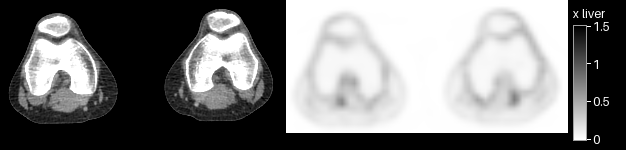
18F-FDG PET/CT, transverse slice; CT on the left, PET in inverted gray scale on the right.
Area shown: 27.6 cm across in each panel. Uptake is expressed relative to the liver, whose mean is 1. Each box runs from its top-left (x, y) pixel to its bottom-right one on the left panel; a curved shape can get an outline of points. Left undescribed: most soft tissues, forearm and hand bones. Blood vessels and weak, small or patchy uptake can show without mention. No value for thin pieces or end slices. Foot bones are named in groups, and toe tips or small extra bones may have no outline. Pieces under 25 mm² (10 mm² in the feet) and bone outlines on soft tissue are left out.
At or near the knees.
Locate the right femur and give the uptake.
At (25, 38) to (96, 95); mean uptake 0.1 times the liver's.
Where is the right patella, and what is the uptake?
At (38, 16) to (69, 35); mean uptake 0.1 times the liver's.
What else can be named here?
Left femur: (186, 32) to (257, 91); mean uptake 0.1 times the liver's
Left patella: (208, 12) to (239, 31); mean uptake 0.1 times the liver's